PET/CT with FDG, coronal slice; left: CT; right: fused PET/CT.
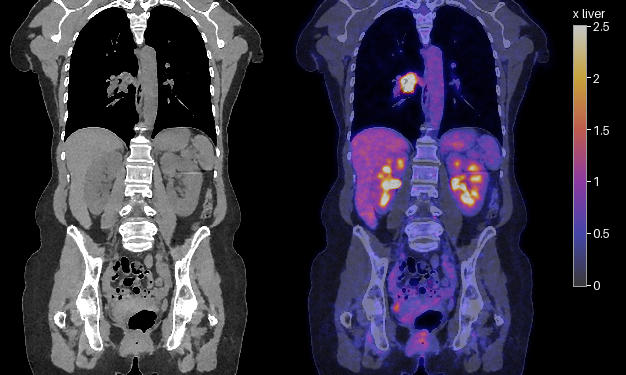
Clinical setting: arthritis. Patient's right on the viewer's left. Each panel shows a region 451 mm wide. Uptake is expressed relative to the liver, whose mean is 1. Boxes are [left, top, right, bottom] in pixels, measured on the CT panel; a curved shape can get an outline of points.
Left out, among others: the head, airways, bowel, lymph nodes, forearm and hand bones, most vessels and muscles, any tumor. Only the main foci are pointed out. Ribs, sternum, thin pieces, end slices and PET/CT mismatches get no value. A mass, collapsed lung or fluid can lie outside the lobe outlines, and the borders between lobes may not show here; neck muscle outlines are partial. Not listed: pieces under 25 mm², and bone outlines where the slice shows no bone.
The plane lies in the middle of the trunk.
[{"structure": "right adrenal gland", "location": "[120, 146, 123, 151]"}, {"structure": "left kidney", "location": "[161, 154, 202, 215]", "uptake": "mean uptake 1.3 times the liver's"}, {"structure": "right kidney", "location": "[85, 151, 121, 213]", "uptake": "mean uptake 1.5 times the liver's"}, {"structure": "liver", "location": "[66, 126, 121, 228]", "uptake": "here 1.0 times the whole liver's mean"}, {"structure": "left lower lobe", "location": "[152, 52, 215, 141]", "uptake": "mean uptake 0.1 times the liver's"}, {"structure": "right lower lobe", "location": "[64, 56, 137, 145] and [115, 92, 123, 96]", "uptake": "mean uptake 0.1 times the liver's"}, {"structure": "left upper lobe", "location": "[145, 5, 205, 58]", "uptake": "mean uptake 0.1 times the liver's"}, {"structure": "right upper lobe", "location": "[68, 6, 135, 84]", "uptake": "mean uptake 0.1 times the liver's"}, {"structure": "spleen", "location": "[192, 134, 213, 169]", "uptake": "mean uptake 0.7 times the liver's"}, {"structure": "stomach", "location": "[155, 126, 189, 150]", "uptake": "mean uptake 0.8 times the liver's"}, {"structure": "aorta", "location": "[140, 45, 158, 129]", "uptake": "mean uptake 0.8 times the liver's"}, {"structure": "left iliac vein", "location": "[159, 250, 163, 255]"}, {"structure": "left gluteus maximus", "location": "[197, 332, 218, 369] and [214, 280, 221, 310]", "uptake": "mean uptake 0.2 times the liver's"}, {"structure": "right gluteus maximus", "location": "[51, 329, 72, 368] and [52, 286, 56, 305]", "uptake": "mean uptake 0.2 times the liver's"}, {"structure": "left gluteus medius", "location": "[192, 239, 215, 310]", "uptake": "mean uptake 0.2 times the liver's"}, {"structure": "right gluteus medius", "location": "[56, 236, 78, 306]", "uptake": "mean uptake 0.2 times the liver's"}, {"structure": "left gluteus minimus", "location": "outline 191,265 193,265 197,288 204,302 203,308 198,303 189,278"}, {"structure": "right gluteus minimus", "location": "outline 80,265 83,266 84,271 82,283 77,292 77,296 75,297 75,301 69,308 69,302 73,296 73,292 76,290 76,286 78,285"}, {"structure": "left psoas", "location": "[153, 167, 174, 239]", "uptake": "mean uptake 0.2 times the liver's"}, {"structure": "left iliopsoas", "location": "[176, 239, 190, 256]"}, {"structure": "right psoas", "location": "[101, 165, 124, 230]", "uptake": "mean uptake 0.2 times the liver's"}, {"structure": "right iliacus", "location": "[83, 235, 100, 256]"}, {"structure": "left ilium, acetabulum and ischium", "location": "outline 203,225 207,226 209,234 193,251 188,269 189,284 195,297 196,305 191,311 191,318 185,322 177,345 175,348 168,349 165,344 173,329 176,261 182,259 188,253 192,246 193,236", "uptake": "mean uptake 0.3 times the liver's"}, {"structure": "right ilium, acetabulum and ischium", "location": "outline 69,225 73,225 79,232 88,254 100,259 100,271 98,272 96,284 98,335 102,341 102,348 100,349 92,348 89,344 89,337 85,333 85,322 81,318 75,301 85,278 85,261 73,237 66,231", "uptake": "mean uptake 0.3 times the liver's"}, {"structure": "sacrum", "location": "[124, 241, 150, 250]", "uptake": "mean uptake 0.4 times the liver's"}, {"structure": "left femur", "location": "[209, 315, 217, 325]"}, {"structure": "right femur", "location": "[54, 311, 64, 326]"}, {"structure": "left scapula", "location": "outline 213,1 217,1 218,3 212,7 208,12 208,15 210,19 216,22 217,35 221,37 223,41 221,46 218,44 216,26 214,22 208,19 208,17 201,11 207,10 and [186, 0, 199, 10]"}, {"structure": "right scapula", "location": "outline 54,0 61,0 65,6 70,7 71,9 79,7 71,10 60,22 58,40 52,40 52,34 56,34 59,30 59,21 65,11 63,7 and [81, 1, 88, 8]"}, {"structure": "vertebrae (parts of 9 levels)", "location": "[117, 0, 132, 6] and [140, 0, 156, 6] and [129, 11, 145, 25] and [132, 27, 144, 40] and [136, 127, 144, 129] and [131, 135, 147, 140] and [127, 145, 153, 161] and [124, 165, 151, 181] and [124, 184, 151, 200] and [119, 205, 130, 214] and [143, 206, 155, 214] and [118, 221, 156, 239]", "uptake": "mean uptake 0.5 times the liver's"}, {"structure": "right ribs", "location": "[88, 1, 117, 19] and [73, 32, 77, 39] and [68, 47, 70, 55] and [65, 64, 68, 70] and [64, 77, 68, 86] and [63, 94, 67, 103] and [64, 111, 67, 121] and [61, 131, 63, 139] and [61, 152, 63, 159] and [67, 175, 68, 180]"}, {"structure": "left ribs", "location": "[160, 0, 180, 9] and [146, 12, 149, 18] and [191, 16, 197, 24] and [201, 32, 206, 41] and [207, 51, 210, 58] and [209, 67, 213, 76] and [210, 85, 213, 95] and [212, 105, 213, 114] and [215, 126, 218, 134] and [216, 149, 218, 155] and [214, 171, 215, 178]"}]
On PET there is increased uptake at [165, 176, 186, 204], [185, 176, 193, 180] and [185, 190, 191, 196], in or next to the left kidney (highest among them: peak above 2.5 times the liver's mean, the top of the scale). Increased uptake in or close to the right kidney lies at [95, 179, 114, 205], [96, 166, 103, 173] and [112, 160, 115, 165]; highest among them: peak above 2.5 times the liver's mean, the top of the scale.
Focal uptake in the chest, right of the midline, next to the right lower lobe, at [114, 72, 131, 93]: peak above 2.5 times the liver's mean, the top of the scale.